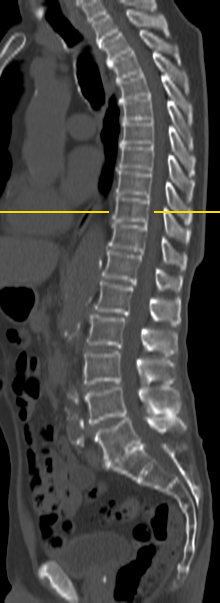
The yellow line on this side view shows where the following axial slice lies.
The slice is at T10.
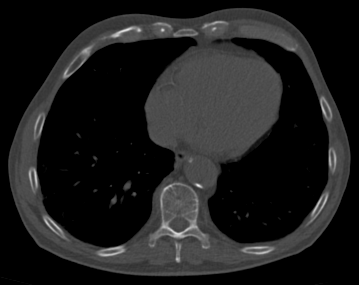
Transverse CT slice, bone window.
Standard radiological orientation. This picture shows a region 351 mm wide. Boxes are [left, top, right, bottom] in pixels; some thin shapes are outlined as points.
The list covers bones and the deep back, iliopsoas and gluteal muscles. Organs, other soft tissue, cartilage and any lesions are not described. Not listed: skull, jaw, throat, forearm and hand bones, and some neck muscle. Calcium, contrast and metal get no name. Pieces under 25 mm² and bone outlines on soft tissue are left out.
| Structure | Location |
|---|---|
| part of T9 | [175, 242, 181, 261] |
| T10 vertebra | [148, 183, 209, 248] |
| left 6th rib | [288, 44, 296, 50] |
| left 7th rib | [321, 97, 332, 120] |
| left 8th rib | [328, 148, 335, 173] |
| left 9th rib | [305, 192, 327, 225] |
| left 10th rib | [239, 246, 273, 254] |
| right 6th rib | [62, 53, 86, 77] |
| right 7th rib | [34, 114, 44, 139] |
| right 8th rib | [30, 168, 38, 193] |
| right 9th rib | [43, 215, 69, 241] |
| right 10th rib | [97, 245, 126, 256] |
| left deep back muscles | [182, 242, 236, 262] |
| right deep back muscles | [131, 240, 173, 261] |